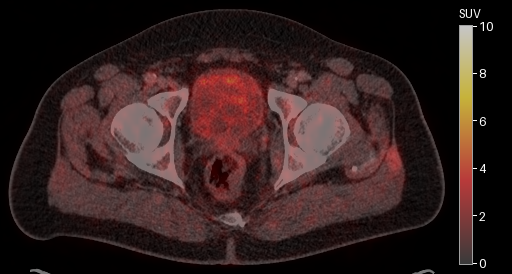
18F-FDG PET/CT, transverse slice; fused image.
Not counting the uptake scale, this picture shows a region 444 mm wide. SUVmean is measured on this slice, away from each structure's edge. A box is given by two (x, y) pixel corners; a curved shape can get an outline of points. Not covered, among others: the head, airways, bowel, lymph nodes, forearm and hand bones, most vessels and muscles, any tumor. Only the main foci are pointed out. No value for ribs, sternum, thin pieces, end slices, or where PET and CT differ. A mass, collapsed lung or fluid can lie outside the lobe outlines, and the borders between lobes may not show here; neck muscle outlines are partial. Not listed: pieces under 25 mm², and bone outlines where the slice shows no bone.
Pelvic level.
[{"structure": "urinary bladder", "location": "(190, 68)-(263, 138)", "uptake": "peak SUV 4.8 in this picture"}, {"structure": "left femoral artery", "location": "(297, 71)-(308, 80)"}, {"structure": "right external iliac or femoral artery", "location": "(144, 72)-(156, 83)"}, {"structure": "left femoral vein", "location": "(286, 74)-(297, 87)"}, {"structure": "right external iliac or femoral vein", "location": "(157, 77)-(168, 87)"}, {"structure": "left gluteus maximus", "location": "(255, 163)-(401, 239)", "uptake": "SUVmean 0.9"}, {"structure": "right gluteus maximus", "location": "(52, 172)-(207, 240)", "uptake": "SUVmean 0.8"}, {"structure": "right gluteus medius", "location": "(60, 120)-(100, 177)", "uptake": "SUVmean 1.0"}, {"structure": "right gluteus minimus", "location": "outline (92, 134) (99, 138) (105, 150) (122, 166) (120, 170) (104, 162) (95, 153) (89, 142)"}, {"structure": "left iliopsoas", "location": "(309, 74)-(345, 99)", "uptake": "SUVmean 1.0"}, {"structure": "right iliopsoas", "location": "(104, 74)-(142, 96)", "uptake": "SUVmean 0.9"}, {"structure": "left hip bone around the acetabulum", "location": "outline (270, 88) (306, 100) (306, 107) (289, 122) (289, 132) (305, 150) (324, 157) (323, 164) (278, 188) (275, 188) (275, 183) (284, 167) (285, 143) (281, 117) (269, 104) (267, 94)", "uptake": "SUVmean 1.1"}, {"structure": "right hip bone around the acetabulum", "location": "(129, 88)-(188, 185)", "uptake": "SUVmean 1.0"}, {"structure": "coccyx or lowest sacrum", "location": "(218, 213)-(245, 225)"}, {"structure": "left femur", "location": "(294, 103)-(349, 157)", "uptake": "SUVmean 0.7"}, {"structure": "right femur", "location": "(111, 103)-(162, 154)", "uptake": "SUVmean 0.7"}]
Increased uptake in or close to the urinary bladder lies at (226, 78)-(235, 82); peak SUV 4.8 in this picture.